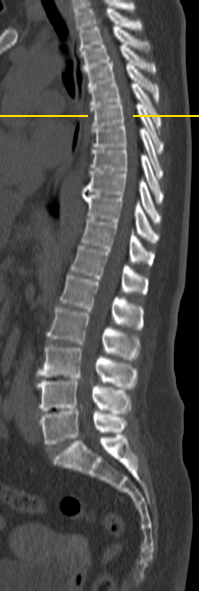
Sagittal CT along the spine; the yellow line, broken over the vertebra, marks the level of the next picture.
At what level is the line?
The slice is at T6.
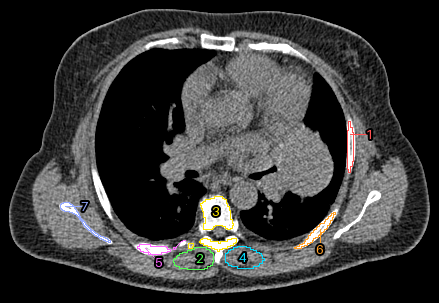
Axial CT, soft-tissue window.
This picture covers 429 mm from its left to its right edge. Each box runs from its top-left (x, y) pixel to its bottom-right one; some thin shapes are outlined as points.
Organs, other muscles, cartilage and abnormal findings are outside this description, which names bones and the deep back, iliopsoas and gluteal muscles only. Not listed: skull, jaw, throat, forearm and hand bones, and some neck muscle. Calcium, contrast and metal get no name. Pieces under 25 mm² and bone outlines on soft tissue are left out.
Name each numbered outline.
1: left 5th rib
2: right deep back muscles
3: T6 vertebra
4: left deep back muscles
5: right 6th rib
6: left 6th rib
7: right scapula
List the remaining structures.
Part of T5: (215, 252) to (221, 261)
Left 4th rib: (290, 49) to (306, 58)
Left 7th rib: (234, 224) to (240, 235)
Right 5th rib: (94, 173) to (112, 218)
Sternum: (201, 34) to (236, 50)
Left scapula: (335, 190) to (380, 237)